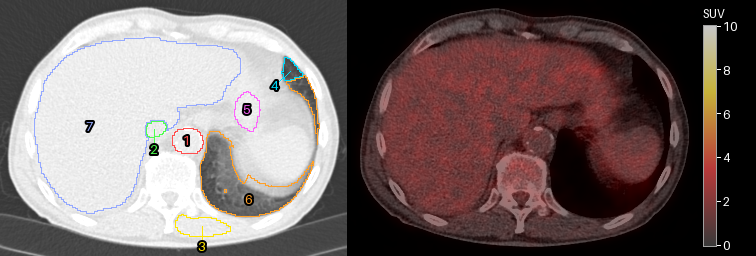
18F-FDG PET/CT, transverse slice (lung window); CT on the left, PET fused with CT on the right.
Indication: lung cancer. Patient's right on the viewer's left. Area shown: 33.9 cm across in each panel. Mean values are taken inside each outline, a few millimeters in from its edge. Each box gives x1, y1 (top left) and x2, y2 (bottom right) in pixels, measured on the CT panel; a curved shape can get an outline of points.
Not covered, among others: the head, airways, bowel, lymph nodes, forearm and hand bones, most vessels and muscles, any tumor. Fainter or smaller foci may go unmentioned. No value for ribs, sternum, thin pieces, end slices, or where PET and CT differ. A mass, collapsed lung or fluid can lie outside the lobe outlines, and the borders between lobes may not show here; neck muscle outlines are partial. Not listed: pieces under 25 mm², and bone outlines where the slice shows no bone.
Lower chest and upper abdomen.
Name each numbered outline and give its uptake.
1: aorta, SUVmean about 1.2
2: inferior vena cava, SUVmean about 1.0
3: left deep back muscles, SUVmean about 0.6
4: left upper lobe
5: stomach, SUVmean about 1.8
6: left lower lobe, SUVmean about 0.4
7: liver, SUVmean about 1.7
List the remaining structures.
Spleen: x1=244 y1=126 x2=307 y2=179; SUVmean about 1.5
Right deep back muscles: x1=115 y1=212 x2=163 y2=233; SUVmean about 0.7
Vertebrae (parts of two levels): x1=146 y1=154 x2=197 y2=214 and x1=157 y1=208 x2=180 y2=231; SUVmean about 1.7
Right ribs: x1=63 y1=35 x2=80 y2=51 and x1=29 y1=80 x2=40 y2=110 and x1=26 y1=131 x2=33 y2=154 and x1=38 y1=178 x2=56 y2=204 and x1=127 y1=189 x2=148 y2=211 and x1=72 y1=214 x2=94 y2=225
Left ribs: x1=306 y1=69 x2=320 y2=96 and x1=320 y1=121 x2=327 y2=145 and x1=304 y1=166 x2=319 y2=191 and x1=192 y1=188 x2=217 y2=216 and x1=254 y1=214 x2=280 y2=228